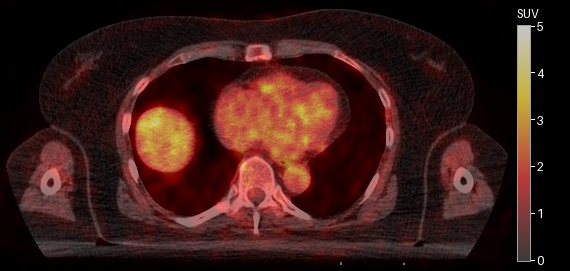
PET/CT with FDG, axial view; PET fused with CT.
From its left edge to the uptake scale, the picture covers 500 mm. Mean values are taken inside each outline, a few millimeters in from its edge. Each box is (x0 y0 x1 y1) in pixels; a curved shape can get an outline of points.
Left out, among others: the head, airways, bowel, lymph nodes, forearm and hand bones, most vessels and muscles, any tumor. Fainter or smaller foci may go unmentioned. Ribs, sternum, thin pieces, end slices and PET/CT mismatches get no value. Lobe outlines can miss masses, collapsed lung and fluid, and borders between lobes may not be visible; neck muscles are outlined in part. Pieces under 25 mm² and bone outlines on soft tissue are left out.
Lower chest and upper abdomen.
Liver, (135 108 193 171), SUVmean about 2.9. The left lower lobe is at (292 121 385 214), SUVmean about 0.6. Right lower lobe (134 131 239 214) and (129 118 136 145): SUVmean about 0.7. The right middle lobe is at (132 58 248 120), SUVmean about 0.5. The left upper lobe is at outline 304,55 330,55 356,69 379,97 384,120 352,124 351,100 340,82 320,68 280,62, SUVmean about 0.4. The myocardium is at outline 309,81 325,81 336,89 340,97 340,117 327,144 316,151 301,151 313,143 331,122 335,108 331,92 327,88 311,88 277,118 276,124 272,124 269,118 286,95, SUVmean about 1.9. Left atrium (263 129 300 154): SUVmean about 2.4. The right atrium is at (214 86 270 148), SUVmean about 2.2. Left ventricle (275 88 334 147): SUVmean about 2.5. Right ventricle, (246 71 307 117), SUVmean about 2.2. The aorta is at (283 165 310 193), SUVmean about 2.3. Left deep back muscles (261 211 302 231): SUVmean about 0.8. Right deep back muscles (214 211 251 230): SUVmean about 1.0. Left humerus (454 167 472 192): SUVmean about 0.5. Right humerus (41 168 60 195): SUVmean about 0.8. The sternum is at (246 45 270 60). Vertebrae (parts of two levels), (226 157 276 213) and (254 211 259 231), SUVmean about 1.9. Right ribs at (169 54 185 65) and (134 78 146 94) and (123 115 130 133) and (129 160 137 182) and outline 234,186 237,186 237,193 223,211 194,225 177,221 177,218 196,217 218,205. The left ribs are at (335 52 360 70) and (378 89 390 107) and (386 128 391 148) and (360 174 377 204) and outline 276,186 294,206 307,214 309,218 303,218 286,211 274,197 273,191.